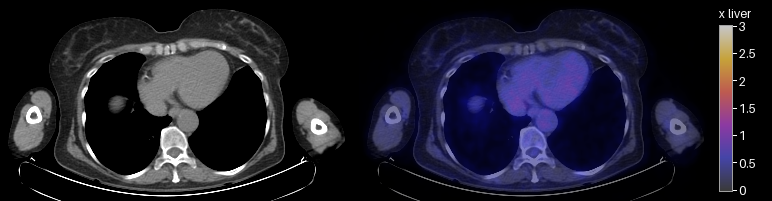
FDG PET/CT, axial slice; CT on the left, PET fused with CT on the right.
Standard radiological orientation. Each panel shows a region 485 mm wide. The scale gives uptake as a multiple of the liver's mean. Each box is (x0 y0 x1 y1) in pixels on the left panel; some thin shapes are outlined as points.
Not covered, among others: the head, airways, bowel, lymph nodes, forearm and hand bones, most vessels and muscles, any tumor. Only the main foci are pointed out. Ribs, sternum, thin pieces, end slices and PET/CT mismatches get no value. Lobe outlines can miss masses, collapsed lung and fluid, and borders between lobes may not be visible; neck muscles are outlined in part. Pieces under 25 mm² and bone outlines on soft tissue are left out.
The slice passes through the chest.
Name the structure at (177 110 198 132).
Aorta, mean uptake 0.7 times the liver's.
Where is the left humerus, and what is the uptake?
At (311 118 326 134); mean uptake 0.2 times the liver's.
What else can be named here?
Right lower lobe: (86 101 171 173); mean uptake 0.2 times the liver's
Left ribs: (240 55 250 62) and (255 71 262 80) and (264 93 268 104) and (265 120 269 135) and (216 165 244 174)
Inferior vena cava: (146 105 165 115)
Right ribs: (101 56 111 62) and (87 69 96 77) and (82 87 86 97) and (82 112 85 125) and (86 144 98 162) and (126 169 146 178)
Right deep back muscles: (143 166 171 181); mean uptake 0.3 times the liver's
Right ventricle: (152 53 199 88); mean uptake 0.6 times the liver's
Vertebrae (parts of two levels): (154 127 195 169) and (173 170 178 182); mean uptake 0.6 times the liver's
Myocardium: outline 204,51 215,51 222,55 229,65 230,73 223,92 214,102 202,108 194,108 180,98 176,87 188,65
Left deep back muscles: (179 166 209 180); mean uptake 0.3 times the liver's
Left lower lobe: (189 67 266 170); mean uptake 0.2 times the liver's
Right middle lobe: (85 53 144 110); mean uptake 0.2 times the liver's
Left ventricle: (184 56 224 101); mean uptake 0.7 times the liver's
Right humerus: (27 106 41 123); mean uptake 0.3 times the liver's
Right atrium: (137 76 172 111); mean uptake 0.7 times the liver's
Sternum: (162 46 174 54)